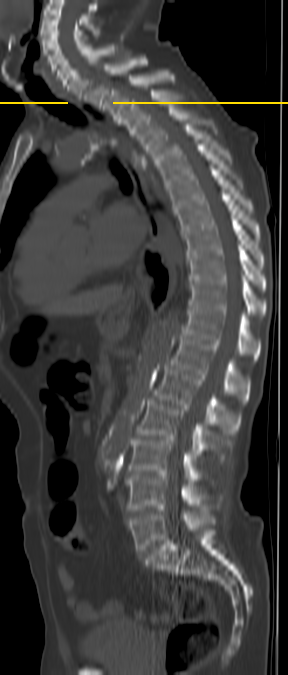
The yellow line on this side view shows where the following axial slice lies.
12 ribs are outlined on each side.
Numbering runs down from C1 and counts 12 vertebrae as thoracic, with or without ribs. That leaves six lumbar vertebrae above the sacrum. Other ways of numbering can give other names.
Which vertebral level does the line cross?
The line runs through the body of T2.
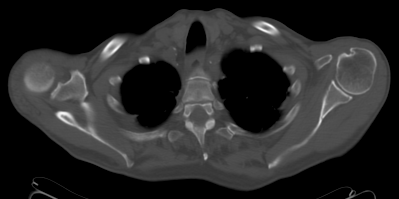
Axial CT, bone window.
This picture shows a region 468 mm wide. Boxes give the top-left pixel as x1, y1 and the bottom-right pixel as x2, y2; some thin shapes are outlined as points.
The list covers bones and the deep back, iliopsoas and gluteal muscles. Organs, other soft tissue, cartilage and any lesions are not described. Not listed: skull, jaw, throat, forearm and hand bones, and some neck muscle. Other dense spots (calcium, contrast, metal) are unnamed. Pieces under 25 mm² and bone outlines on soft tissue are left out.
| Structure | Location |
|---|---|
| part of T1 | x1=191 y1=71 x2=207 y2=79 |
| T2 vertebra | x1=183 y1=80 x2=213 y2=101 |
| part of T3 | x1=183 y1=103 x2=213 y2=145 |
| part of T4 | x1=216 y1=128 x2=231 y2=138 and x1=168 y1=131 x2=180 y2=140 |
| left 1st rib | x1=251 y1=45 x2=261 y2=51 |
| left 2nd rib | x1=284 y1=66 x2=294 y2=74 |
| left 3rd rib | x1=291 y1=81 x2=300 y2=95 and x1=214 y1=100 x2=223 y2=108 |
| left 4th rib | x1=272 y1=105 x2=298 y2=133 and x1=227 y1=124 x2=244 y2=134 |
| right 1st rib | x1=139 y1=56 x2=149 y2=63 |
| right 2nd rib | x1=109 y1=76 x2=120 y2=85 |
| right 3rd rib | x1=108 y1=96 x2=119 y2=112 and x1=173 y1=103 x2=182 y2=112 |
| right 4th rib | x1=127 y1=131 x2=163 y2=139 |
| left clavicle | x1=254 y1=21 x2=279 y2=36 |
| right clavicle | x1=100 y1=39 x2=122 y2=61 |
| left humerus | x1=335 y1=47 x2=376 y2=94 |
| right humerus | x1=24 y1=63 x2=54 y2=95 |
| left scapula | outline 333,79 351,98 337,105 324,117 310,138 296,149 295,155 287,153 286,158 270,167 269,164 279,152 290,144 295,145 297,140 305,139 306,134 312,131 318,121 322,96 and x1=316 y1=55 x2=331 y2=68 |
| right scapula | outline 74,70 78,70 84,77 86,90 89,92 88,103 97,116 95,124 98,133 123,152 130,165 115,150 64,123 55,115 57,111 68,110 81,124 87,122 77,98 51,99 51,92 56,85 68,81 |
| left deep back muscles | x1=207 y1=132 x2=233 y2=156 |
| right deep back muscles | x1=168 y1=125 x2=197 y2=156 |